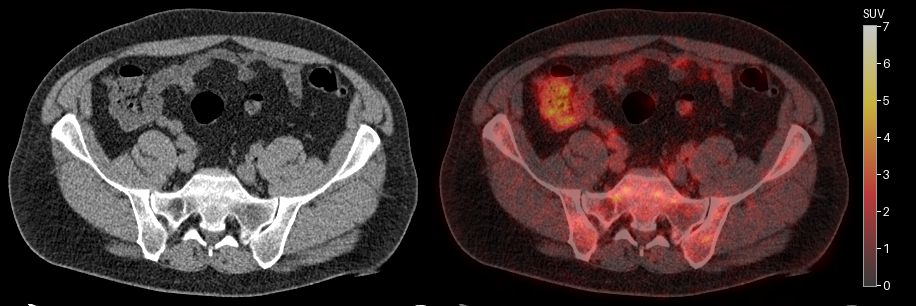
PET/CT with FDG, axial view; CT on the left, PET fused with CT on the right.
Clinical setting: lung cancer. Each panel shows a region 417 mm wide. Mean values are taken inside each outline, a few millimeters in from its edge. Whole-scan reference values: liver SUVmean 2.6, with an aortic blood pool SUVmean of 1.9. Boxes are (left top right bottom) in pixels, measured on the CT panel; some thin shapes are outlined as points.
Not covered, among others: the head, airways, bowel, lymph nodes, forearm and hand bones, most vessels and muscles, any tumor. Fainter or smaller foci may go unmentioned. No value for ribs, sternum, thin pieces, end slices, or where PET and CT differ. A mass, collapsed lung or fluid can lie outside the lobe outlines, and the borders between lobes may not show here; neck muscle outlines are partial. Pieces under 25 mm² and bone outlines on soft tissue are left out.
The slice passes through the pelvis.
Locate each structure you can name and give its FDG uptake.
On this slice:
Left iliac artery: (250 144 262 156)
Right iliac artery: (175 135 194 149)
Left iliac vein: (238 163 255 183); SUVmean about 1.2, below the liver
Right iliac vein: (176 153 192 172); SUVmean about 1.5, below the liver
Left deep back muscles: (216 247 251 271); SUVmean about 0.7
Right deep back muscles: (167 240 203 268); SUVmean about 0.7
Left gluteus maximus: (289 237 356 265); SUVmean about 0.6
Right gluteus maximus: (104 243 135 257); SUVmean about 0.7
Left gluteus medius: (289 155 383 246); SUVmean about 0.8
Right gluteus medius: (53 147 135 239); SUVmean about 0.8
Left iliopsoas: (256 124 356 194); SUVmean about 0.8
Right iliopsoas: (84 129 174 186); SUVmean about 0.8
Left ilium: outline 360,124 371,127 379,137 369,159 297,209 279,259 263,268 253,257 250,243 273,222 280,198 303,195 328,181 352,152; SUVmean about 1.9
Right ilium: outline 67,113 74,113 86,148 110,177 133,189 149,190 149,208 166,232 165,248 157,260 144,256 143,247 138,243 138,223 126,193 110,185 91,165 52,136 53,126; SUVmean about 1.7
Sacrum: (150 172 277 243) and (184 230 205 246) and (215 235 237 248); SUVmean about 2.1